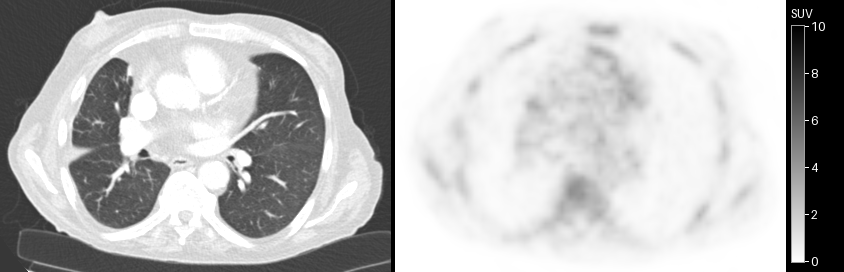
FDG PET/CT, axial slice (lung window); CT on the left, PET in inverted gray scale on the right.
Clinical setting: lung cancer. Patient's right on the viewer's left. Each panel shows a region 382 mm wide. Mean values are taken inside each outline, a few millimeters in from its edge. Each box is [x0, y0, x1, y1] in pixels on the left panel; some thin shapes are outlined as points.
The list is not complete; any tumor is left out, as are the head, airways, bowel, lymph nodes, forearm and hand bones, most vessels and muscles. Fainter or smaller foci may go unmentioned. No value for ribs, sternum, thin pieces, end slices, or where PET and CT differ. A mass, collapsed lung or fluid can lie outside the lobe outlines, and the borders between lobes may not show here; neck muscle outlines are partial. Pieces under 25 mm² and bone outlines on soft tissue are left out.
Thoracic level.
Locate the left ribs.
At [273, 41, 306, 66] and [319, 90, 329, 117] and [322, 142, 331, 171] and [287, 201, 312, 237] and outline 209,207 213,207 215,216 228,229 248,244 233,242 221,235 202,215 203,210.
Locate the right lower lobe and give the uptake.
At [68, 147, 169, 228]; SUVmean 0.3.
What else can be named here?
Vertebrae (parts of three levels): [167, 172, 203, 191] and [170, 205, 192, 223] and [190, 209, 200, 224] and [175, 227, 194, 237] and [179, 238, 183, 243]
Right middle lobe: [101, 119, 120, 147]
Left lower lobe: [218, 148, 321, 237]; SUVmean 0.4
Left scapula: outline 351,182 356,183 356,187 351,194 342,198 323,219 307,225 309,221 328,212 340,191
Main pulmonary artery: [184, 47, 228, 92]; SUVmean 2.1
Left deep back muscles: [189, 233, 228, 252]; SUVmean 0.6
Left upper lobe: [235, 53, 325, 155]; SUVmean 0.4
Sternum: [190, 23, 228, 38]
Right upper lobe: [72, 58, 132, 155]; SUVmean 0.4
Aorta: [156, 73, 194, 106] and [198, 161, 229, 189]; SUVmean 1.6
Right deep back muscles: [144, 230, 177, 249]; SUVmean 1.0
Pulmonary artery: [124, 128, 155, 152] and [239, 155, 249, 164]; SUVmean 1.5
Right ribs: [110, 33, 143, 54] and [72, 78, 84, 100] and [59, 121, 66, 144] and [61, 168, 75, 209] and outline 161,205 168,210 168,214 149,230 130,238 107,237 139,225 154,215
Right scapula: outline 27,150 32,151 39,158 46,177 56,192 46,186 31,166 25,156